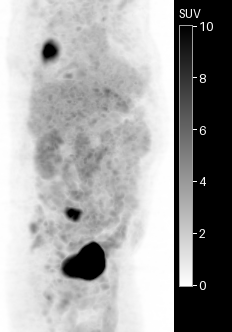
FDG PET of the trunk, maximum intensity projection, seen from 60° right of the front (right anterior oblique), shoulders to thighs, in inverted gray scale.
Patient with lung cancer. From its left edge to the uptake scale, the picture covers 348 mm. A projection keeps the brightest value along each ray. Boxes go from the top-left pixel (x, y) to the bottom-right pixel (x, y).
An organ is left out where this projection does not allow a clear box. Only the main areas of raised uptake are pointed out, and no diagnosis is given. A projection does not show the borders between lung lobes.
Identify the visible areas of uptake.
Heart (79, 62) to (150, 101): peak SUV 5.0 in this picture. The liver is at (26, 78) to (139, 159), projected value about SUV 3.5. The right kidney is at (33, 132) to (68, 183), peak SUV 5.5 in this picture. The left kidney is at (68, 134) to (99, 182), peak SUV 5.6 in this picture. Urinary bladder (58, 239) to (112, 282): peak over SUV 10, where the scale ends.
There is a focus of increased uptake in the chest, right of the midline (peak over SUV 10, where the scale ends), at (39, 38) to (60, 65). There is a focus of increased uptake over the spine (peak over SUV 10, where the scale ends), at (62, 206) to (84, 222). There is a focus of increased uptake over the spine (peak SUV 5.1 in this picture), at (70, 190) to (83, 200). Focal uptake over the right hip bone, at (30, 223) to (37, 233): peak SUV 4.8 in this picture. There is a focus of increased uptake over the liver (peak SUV 4.6 in this picture), at (122, 101) to (126, 107). A focus of increased uptake lies in the chest, right of the midline, at (78, 70) to (86, 77); peak SUV 4.0 in this picture.
Further areas of uptake project over the abdomen or pelvis at (90, 146) to (108, 172), (102, 236) to (116, 247) and (97, 241) to (100, 242); highest among them: peak SUV 5.4 in this picture.